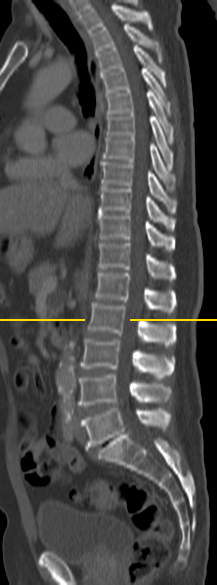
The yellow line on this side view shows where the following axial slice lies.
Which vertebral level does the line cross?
The line runs through the body of L2.
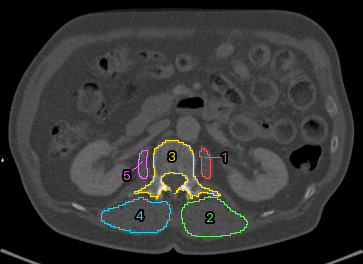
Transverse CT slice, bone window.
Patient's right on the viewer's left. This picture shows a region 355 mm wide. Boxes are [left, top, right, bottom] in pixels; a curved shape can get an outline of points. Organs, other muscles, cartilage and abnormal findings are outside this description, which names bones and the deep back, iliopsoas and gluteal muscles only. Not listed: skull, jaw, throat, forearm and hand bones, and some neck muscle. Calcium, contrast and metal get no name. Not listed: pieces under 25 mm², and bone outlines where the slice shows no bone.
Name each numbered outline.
1: left psoas
2: left deep back muscles
3: L2 vertebra
4: right deep back muscles
5: right psoas
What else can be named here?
Left 9th rib: [327, 104, 337, 113]
Left 10th rib: [331, 136, 337, 150]
Left 11th rib: [305, 185, 314, 198]
Left 12th rib: [262, 210, 274, 215]
Right 12th rib: [71, 202, 84, 209]